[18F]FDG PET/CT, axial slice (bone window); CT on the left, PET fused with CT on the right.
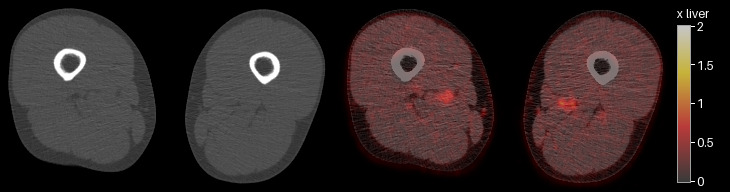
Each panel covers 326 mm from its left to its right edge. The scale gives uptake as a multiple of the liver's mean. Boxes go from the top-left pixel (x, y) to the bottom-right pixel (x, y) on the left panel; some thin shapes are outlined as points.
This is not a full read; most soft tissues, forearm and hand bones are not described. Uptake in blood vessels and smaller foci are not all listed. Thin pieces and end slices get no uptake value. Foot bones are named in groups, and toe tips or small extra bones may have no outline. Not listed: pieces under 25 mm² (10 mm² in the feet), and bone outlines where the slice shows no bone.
Thighs.
| Structure | Location | Uptake |
|---|---|---|
| left femur | (248, 50) to (280, 85) | mean uptake 0.1 times the liver's |
| right femur | (53, 47) to (86, 81) | mean uptake 0.1 times the liver's |